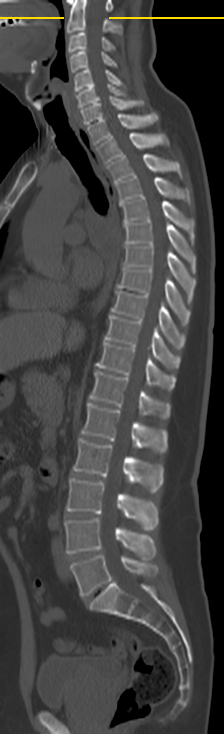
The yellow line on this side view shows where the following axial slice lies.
Level: C2.
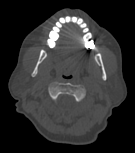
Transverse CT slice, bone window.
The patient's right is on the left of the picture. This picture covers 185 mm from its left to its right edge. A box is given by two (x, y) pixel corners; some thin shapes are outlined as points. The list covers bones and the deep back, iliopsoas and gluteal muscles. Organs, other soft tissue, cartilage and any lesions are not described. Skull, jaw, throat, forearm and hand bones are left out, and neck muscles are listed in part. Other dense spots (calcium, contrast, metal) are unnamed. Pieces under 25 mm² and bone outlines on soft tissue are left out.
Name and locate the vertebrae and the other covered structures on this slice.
[{"structure": "C2 vertebra", "location": "(49, 82)-(85, 100)"}]